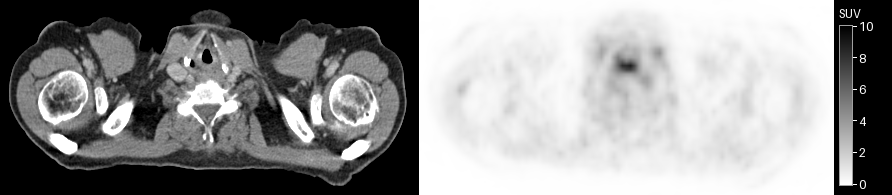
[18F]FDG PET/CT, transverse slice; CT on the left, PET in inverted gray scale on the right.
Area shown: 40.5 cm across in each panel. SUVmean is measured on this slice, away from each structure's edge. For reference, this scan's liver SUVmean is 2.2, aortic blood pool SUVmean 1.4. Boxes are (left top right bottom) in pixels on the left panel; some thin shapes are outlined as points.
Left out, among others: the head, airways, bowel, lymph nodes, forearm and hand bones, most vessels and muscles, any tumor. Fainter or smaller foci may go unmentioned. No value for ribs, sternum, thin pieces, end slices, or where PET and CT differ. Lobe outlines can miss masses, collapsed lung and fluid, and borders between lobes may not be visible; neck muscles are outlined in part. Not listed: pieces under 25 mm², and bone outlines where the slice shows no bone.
Lower neck.
Left deep back muscles (part) (218 123 243 147): SUVmean 1.2. Right deep back muscles (part), (173 120 200 143), SUVmean 1.4. The left clavicle is at (282 99 315 142), SUVmean 1.0. Right clavicle, (100 103 131 135), SUVmean 0.8. The left humerus is at (329 75 377 126), SUVmean 0.5. Right humerus (38 71 87 124): SUVmean 0.5. Left scapula, (342 139 370 159) and (311 95 323 127) and (333 121 343 128), SUVmean 0.6. Right scapula, (49 133 76 153) and (95 88 106 113), SUVmean 0.6. Cervical vertebrae (parts of two levels), outline 208,81 226,91 221,94 223,103 195,102 190,105 189,108 203,123 194,114 179,113 179,106 192,97 187,92 and (221 101 238 108) and (204 106 237 140), SUVmean 2.1.
There is a focus of increased uptake in the lower neck, near the midline, in front of the spine (peak SUV 8.8 in this picture), at (192 48 231 87). A focus of increased uptake lies in the lower neck, left of the midline, in front of the spine, at (233 47 243 59); peak SUV 4.2 in this picture. A focus of increased uptake lies in the lower neck, right of the midline, in front of the spine, at (180 46 186 58); peak SUV 3.5 in this picture. Focal uptake in the lower neck, right of the midline, next to the spine, at (190 80 195 88): peak SUV 3.1 in this picture. At the edge of a vertebra, degenerative change or muscle can take up FDG; infection, inflammation or a tumor can look the same.